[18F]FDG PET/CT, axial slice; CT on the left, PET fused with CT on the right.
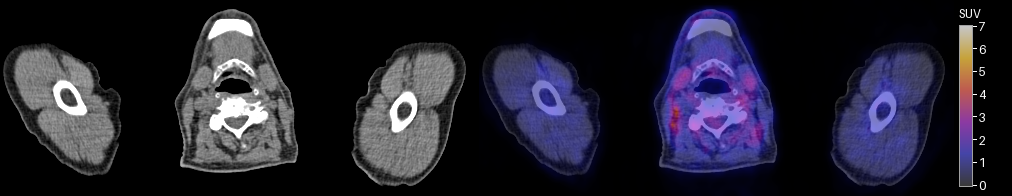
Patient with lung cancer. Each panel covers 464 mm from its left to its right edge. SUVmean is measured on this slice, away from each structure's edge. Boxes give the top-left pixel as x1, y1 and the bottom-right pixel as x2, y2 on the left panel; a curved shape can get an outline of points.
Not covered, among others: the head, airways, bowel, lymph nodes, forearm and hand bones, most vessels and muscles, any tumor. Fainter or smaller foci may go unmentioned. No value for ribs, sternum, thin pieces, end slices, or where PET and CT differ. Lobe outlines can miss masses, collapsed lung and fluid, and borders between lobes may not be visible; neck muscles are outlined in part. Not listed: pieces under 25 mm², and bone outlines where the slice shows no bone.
Level of the middle cervical spine.
Left humerus, x1=390 y1=91 x2=416 y2=132, mean SUV 1.2. Right humerus, x1=53 y1=80 x2=86 y2=115, mean SUV 1.2. Cervical vertebra: x1=211 y1=98 x2=267 y2=137.
Focal uptake at the level of the middle of the neck, far right of the midline, at x1=190 y1=95 x2=201 y2=133: SUV up to 4.4 here. A focus of increased uptake lies at the level of the middle of the neck, left of the midline, next to the spine, at x1=257 y1=95 x2=268 y2=108; SUV up to 3.0 here. A focus of increased uptake lies at the level of the middle of the neck, far left of the midline, at x1=274 y1=127 x2=281 y2=138; SUV up to 2.9 here. There is a focus of increased uptake at the level of the middle of the neck, left of the midline, in front of the spine (SUV up to 2.8 here), at x1=267 y1=77 x2=274 y2=88. Uptake next to a vertebra can come from degenerative change or muscle, though infection, inflammation or a tumor can look alike.